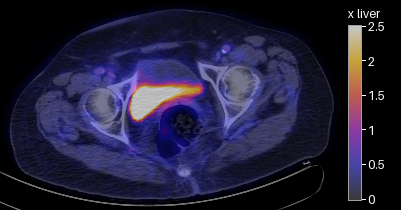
PET/CT with FDG, axial slice; PET fused with CT.
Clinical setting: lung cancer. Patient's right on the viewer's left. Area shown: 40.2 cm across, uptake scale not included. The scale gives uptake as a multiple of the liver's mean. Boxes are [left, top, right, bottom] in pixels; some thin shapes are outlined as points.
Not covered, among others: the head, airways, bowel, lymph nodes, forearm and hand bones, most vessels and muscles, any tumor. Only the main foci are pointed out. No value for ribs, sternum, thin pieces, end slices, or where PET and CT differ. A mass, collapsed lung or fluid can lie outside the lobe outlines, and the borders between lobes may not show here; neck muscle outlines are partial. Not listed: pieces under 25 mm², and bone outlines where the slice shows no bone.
Pelvis.
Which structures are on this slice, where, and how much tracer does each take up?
| Structure | Location | Uptake |
|---|---|---|
| urinary bladder | [132, 59, 202, 116] | peak over 2.5 x liver, where the scale ends |
| left femoral artery | [221, 45, 229, 53] | - |
| right femoral artery | [95, 68, 104, 74] | - |
| left external iliac or femoral vein | [213, 52, 220, 61] | - |
| right femoral vein | [107, 72, 114, 79] | - |
| left gluteus maximus | outline 289,104 295,109 294,120 278,141 220,169 213,170 210,167 213,155 229,140 274,116 | mean uptake 0.2 times the liver's |
| right gluteus maximus | [57, 143, 164, 183] | mean uptake 0.3 times the liver's |
| right gluteus medius | [39, 110, 70, 139] | mean uptake 0.3 times the liver's |
| left gluteus minimus | [266, 75, 273, 92] | - |
| right gluteus minimus | [65, 113, 85, 130] | - |
| left iliopsoas | [226, 44, 257, 64] | mean uptake 0.3 times the liver's |
| right iliopsoas | [70, 73, 102, 87] | mean uptake 0.3 times the liver's |
| left hip bone around the acetabulum | outline 201,64 227,67 225,75 218,81 219,87 230,96 251,100 246,110 226,129 223,106 212,84 202,76 | mean uptake 0.3 times the liver's |
| right hip bone around the acetabulum | outline 135,74 136,85 124,110 123,130 128,141 125,143 99,131 94,123 107,120 116,109 118,100 107,87 125,81 | mean uptake 0.3 times the liver's |
| coccyx or lowest sacrum | [178, 166, 190, 176] | - |
| left femur | [222, 66, 259, 102] | mean uptake 0.1 times the liver's |
| right femur | [84, 88, 117, 125] | mean uptake 0.2 times the liver's |
On PET there is increased uptake at [130, 86, 192, 119], in or next to the urinary bladder (peak over 2.5 x liver, where the scale ends).